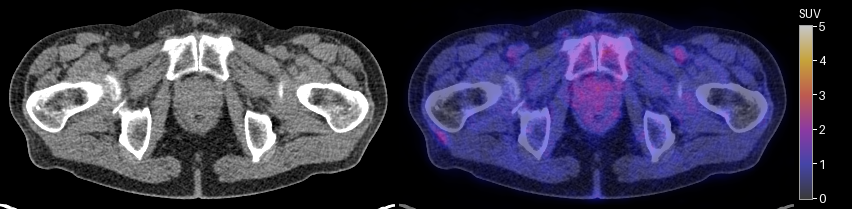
[18F]FDG PET/CT, axial slice; left: CT; right: fused PET/CT.
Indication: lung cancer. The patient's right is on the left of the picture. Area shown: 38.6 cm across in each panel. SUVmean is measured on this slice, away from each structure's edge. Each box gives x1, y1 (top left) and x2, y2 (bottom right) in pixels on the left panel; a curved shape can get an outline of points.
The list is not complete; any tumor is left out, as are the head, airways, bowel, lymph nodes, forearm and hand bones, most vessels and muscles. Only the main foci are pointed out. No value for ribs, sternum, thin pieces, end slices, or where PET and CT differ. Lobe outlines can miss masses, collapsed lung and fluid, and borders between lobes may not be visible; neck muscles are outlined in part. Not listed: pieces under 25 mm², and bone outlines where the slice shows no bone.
Pelvic level.
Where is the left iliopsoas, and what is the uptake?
At x1=298 y1=56 x2=325 y2=75; SUVmean 1.0.
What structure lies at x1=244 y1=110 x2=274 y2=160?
Left ischium, SUVmean 0.9.
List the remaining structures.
Right femur: x1=26 y1=74 x2=121 y2=132; SUVmean 0.5
Left pubic bone: x1=200 y1=36 x2=233 y2=80; SUVmean 1.7
Right iliopsoas: x1=70 y1=52 x2=102 y2=74; SUVmean 1.0
Right pubic bone: x1=163 y1=36 x2=197 y2=80; SUVmean 1.6
Right ischium: x1=120 y1=107 x2=151 y2=158; SUVmean 1.0
Left femoral artery: x1=280 y1=47 x2=285 y2=54
Right gluteus maximus: x1=46 y1=135 x2=179 y2=181; SUVmean 0.8
Right femoral artery: x1=110 y1=45 x2=117 y2=52
Left gluteus maximus: x1=218 y1=133 x2=351 y2=181; SUVmean 0.7
Left femur: x1=294 y1=82 x2=367 y2=132 and x1=277 y1=81 x2=284 y2=97; SUVmean 0.5